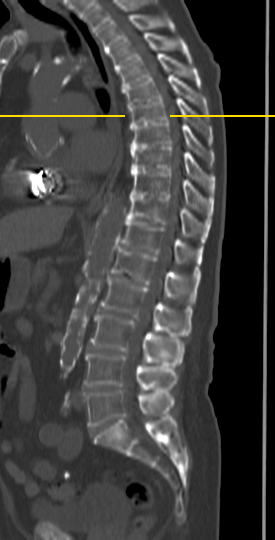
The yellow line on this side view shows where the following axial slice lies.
The line runs through the body of T7.
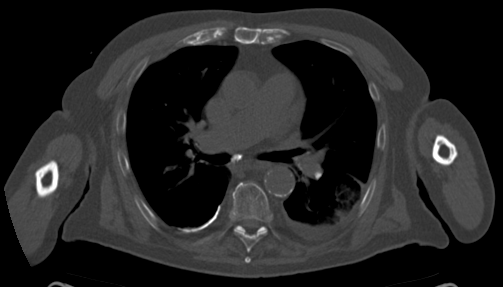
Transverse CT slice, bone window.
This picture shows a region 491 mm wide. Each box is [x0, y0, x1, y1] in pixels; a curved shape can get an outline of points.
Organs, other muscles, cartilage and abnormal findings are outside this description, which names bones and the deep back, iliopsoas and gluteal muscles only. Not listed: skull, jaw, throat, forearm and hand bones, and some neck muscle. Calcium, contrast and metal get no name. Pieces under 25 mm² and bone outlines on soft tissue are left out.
T7 at [232, 182, 270, 221] and [234, 228, 267, 250]. Part of T8: [235, 225, 243, 230]. Left rib 4 at [321, 39, 351, 55]. The left rib 5 is at [369, 84, 379, 100]. The left rib 6 is at [377, 125, 385, 149]. Left rib 7 at [358, 179, 374, 217]. Right rib 3: [181, 33, 200, 45]. Right rib 4: [127, 59, 146, 84]. The right rib 5 is at [117, 113, 125, 133]. The right rib 6 is at [118, 151, 128, 177]. Right rib 7: [135, 199, 157, 229]. The right rib 8 is at [204, 237, 210, 242]. The sternum is at [232, 26, 262, 43]. Left humerus: [432, 134, 457, 165]. Right humerus: [35, 160, 58, 198]. The left paraspinal muscles are at [254, 239, 290, 258]. The right paraspinal muscles are at [209, 238, 243, 258].